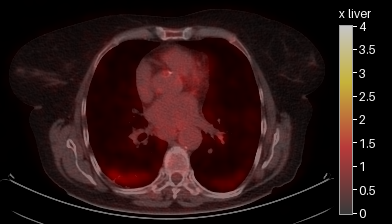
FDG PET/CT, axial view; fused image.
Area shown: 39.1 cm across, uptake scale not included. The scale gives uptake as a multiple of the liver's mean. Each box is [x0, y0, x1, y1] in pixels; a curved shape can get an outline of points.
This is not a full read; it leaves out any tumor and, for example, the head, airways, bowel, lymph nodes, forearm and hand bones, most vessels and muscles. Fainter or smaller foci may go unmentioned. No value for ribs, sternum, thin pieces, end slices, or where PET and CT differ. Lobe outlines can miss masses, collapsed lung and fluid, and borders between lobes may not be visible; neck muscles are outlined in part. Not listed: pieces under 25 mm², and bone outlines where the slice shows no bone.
Thoracic level.
Outlined structures:
- Left lower lobe: [191, 114, 259, 189]; mean uptake 0.3 times the liver's
- Right lower lobe: [95, 133, 166, 174] and [140, 178, 152, 184] and [123, 181, 131, 185]
- Right middle lobe: [87, 41, 157, 151]; mean uptake 0.3 times the liver's
- Left upper lobe: [183, 38, 259, 121]; mean uptake 0.3 times the liver's
- Myocardium: [186, 69, 204, 87]
- Left atrium: [151, 95, 194, 126]; mean uptake 0.8 times the liver's
- Right atrium: [134, 64, 151, 100]; mean uptake 0.7 times the liver's
- Right ventricle: [155, 48, 194, 75]; mean uptake 0.8 times the liver's
- Aorta: [153, 74, 180, 95] and [178, 127, 201, 150]; mean uptake 0.8 times the liver's
- Left deep back muscles: [178, 189, 204, 204]
- Right deep back muscles: [147, 188, 171, 201]
- Left scapula: [263, 130, 278, 167]
- Right scapula: [67, 140, 94, 183]
- Sternum: [161, 30, 187, 39]
- Vertebrae (parts of two levels): outline 174,148 181,149 187,157 189,169 186,178 196,194 182,185 169,184 158,192 153,191 166,176 165,158 and [172, 187, 178, 195]
- Right ribs: [94, 46, 110, 69] and [81, 100, 85, 115] and [83, 129, 88, 146] and [91, 156, 100, 175] and outline 162,169 164,172 163,178 153,189 140,193 116,191 118,189 137,189 148,186 159,176
- Left ribs: [259, 89, 263, 103] and [261, 119, 265, 135] and [254, 146, 260, 167] and outline 191,170 195,180 210,192 226,193 243,187 239,193 232,196 208,196 199,192 191,183 188,176
Focal uptake in the right lung field, in or next to the right lower lobe, at [112, 174, 122, 178]: peak uptake 1.4 times the liver's mean.